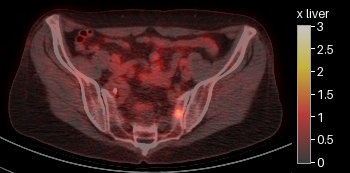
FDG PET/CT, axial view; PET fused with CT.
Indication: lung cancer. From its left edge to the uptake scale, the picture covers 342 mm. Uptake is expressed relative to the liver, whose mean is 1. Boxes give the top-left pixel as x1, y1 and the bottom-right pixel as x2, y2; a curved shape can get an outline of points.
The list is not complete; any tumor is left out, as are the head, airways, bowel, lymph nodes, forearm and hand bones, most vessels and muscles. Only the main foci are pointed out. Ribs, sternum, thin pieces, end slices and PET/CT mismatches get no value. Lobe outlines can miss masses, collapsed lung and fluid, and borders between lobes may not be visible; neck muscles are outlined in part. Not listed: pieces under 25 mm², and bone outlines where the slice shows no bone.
Pelvis.
| Structure | Location | Uptake |
|---|---|---|
| left iliac artery | x1=180 y1=60 x2=184 y2=64 | - |
| right iliac artery | x1=111 y1=55 x2=118 y2=61 | - |
| left iliac vein | x1=180 y1=70 x2=189 y2=80 | - |
| right iliac vein | x1=108 y1=62 x2=118 y2=72 | - |
| left gluteus maximus | outline 243,99 248,100 248,106 237,121 197,140 184,141 209,120 | mean uptake 0.2 times the liver's |
| right gluteus maximus | outline 47,92 54,94 94,126 109,142 104,143 91,137 58,115 47,100 | mean uptake 0.2 times the liver's |
| left gluteus medius | outline 257,47 264,55 262,72 257,82 216,112 209,113 218,89 249,64 | mean uptake 0.3 times the liver's |
| right gluteus medius | outline 36,42 50,62 75,86 81,99 80,108 70,104 43,82 32,57 32,47 | mean uptake 0.3 times the liver's |
| left gluteus minimus | x1=219 y1=50 x2=248 y2=83 | - |
| right gluteus minimus | outline 46,29 50,33 54,53 68,73 59,68 48,56 44,43 44,31 | - |
| left iliopsoas | outline 237,39 228,61 208,78 195,80 185,68 184,60 190,54 196,53 206,63 212,63 224,57 | mean uptake 0.3 times the liver's |
| right iliopsoas | x1=66 y1=50 x2=109 y2=78 | mean uptake 0.4 times the liver's |
| left ilium | outline 246,26 254,29 255,33 248,41 239,64 214,83 203,116 186,131 183,118 190,99 189,92 226,65 237,49 | mean uptake 0.4 times the liver's |
| right ilium | outline 52,15 58,18 61,42 69,61 95,81 100,90 105,124 99,128 86,113 78,79 55,54 52,33 46,22 | mean uptake 0.5 times the liver's |
| sacrum | outline 102,90 106,90 113,97 115,109 122,119 120,126 130,135 133,133 134,124 145,127 155,125 158,135 169,133 177,99 188,93 182,113 182,133 178,138 157,143 143,154 138,146 116,139 108,132 | mean uptake 0.4 times the liver's |